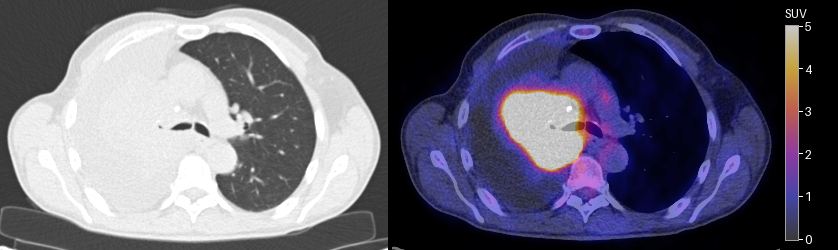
FDG PET/CT, axial view (lung window); left: CT; right: fused PET/CT.
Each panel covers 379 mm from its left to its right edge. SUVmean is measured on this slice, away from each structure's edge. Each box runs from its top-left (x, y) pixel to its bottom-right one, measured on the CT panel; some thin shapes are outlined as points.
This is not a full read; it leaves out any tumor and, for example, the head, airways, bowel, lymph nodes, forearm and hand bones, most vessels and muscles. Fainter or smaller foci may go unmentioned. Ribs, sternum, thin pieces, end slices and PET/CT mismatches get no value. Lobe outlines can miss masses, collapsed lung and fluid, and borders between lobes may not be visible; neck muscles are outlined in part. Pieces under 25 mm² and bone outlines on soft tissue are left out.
The slice passes through the chest.
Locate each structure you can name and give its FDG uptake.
Structures:
Lower lobe of the left lung: (216, 152) to (303, 211); mean SUV 0.4
Upper lobe of the left lung: (179, 32) to (315, 174); mean SUV 0.3
Aorta: (207, 143) to (235, 173) and (191, 64) to (204, 99); mean SUV 1.2
Pulmonary artery: (204, 86) to (237, 136); mean SUV 1.3
Left paraspinal muscles: (198, 209) to (234, 230); mean SUV 1.0
Right paraspinal muscles: (156, 209) to (189, 228); mean SUV 0.7
Left scapula: outline (343, 155) (347, 157) (345, 169) (328, 182) (321, 196) (300, 220) (304, 207) (321, 192) (335, 160); mean SUV 1.3
Right scapula: outline (43, 150) (50, 154) (68, 193) (85, 210) (90, 217) (89, 221) (66, 195) (58, 176) (41, 164) (38, 154)
Sternum: (177, 25) to (208, 38)
Vertebrae (parts of two levels): (176, 157) to (212, 190) and (179, 195) to (189, 202) and (198, 195) to (211, 202) and (175, 200) to (215, 220); mean SUV 1.9
Right ribs: (105, 32) to (138, 59) and (67, 103) to (75, 126) and (70, 149) to (80, 171) and (159, 185) to (178, 209) and (87, 189) to (112, 214)
Left ribs: outline (239, 26) (251, 27) (271, 41) (289, 65) (272, 50) (271, 46) (252, 34) (242, 33) and (315, 112) to (323, 140) and (305, 161) to (317, 182) and (210, 183) to (232, 212) and (273, 198) to (297, 217)
An area of increased uptake lies in the chest, right of the midline, covering (107, 88) to (196, 171); peak above the display maximum of SUV 5.